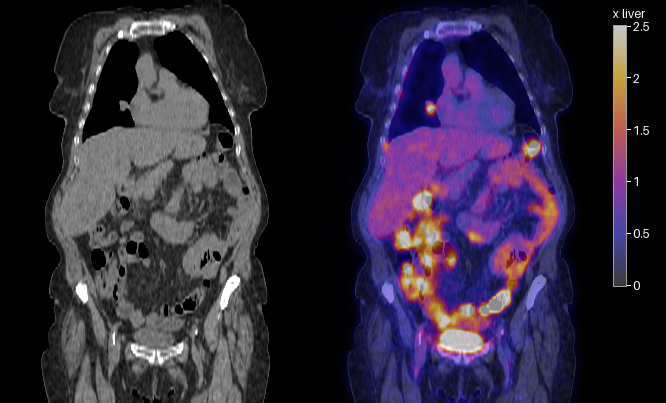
[18F]FDG PET/CT, coronal slice; CT on the left, PET fused with CT on the right.
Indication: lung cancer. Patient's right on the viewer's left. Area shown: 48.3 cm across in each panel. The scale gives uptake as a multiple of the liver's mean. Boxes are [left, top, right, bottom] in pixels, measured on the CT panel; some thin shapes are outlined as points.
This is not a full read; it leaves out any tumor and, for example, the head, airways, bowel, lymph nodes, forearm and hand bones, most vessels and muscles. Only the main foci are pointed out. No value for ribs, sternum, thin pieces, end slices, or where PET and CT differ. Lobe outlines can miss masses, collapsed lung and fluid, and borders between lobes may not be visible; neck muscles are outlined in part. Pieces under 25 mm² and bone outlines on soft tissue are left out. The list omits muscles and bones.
The plane lies in the front part of the trunk.
[{"structure": "urinary bladder", "location": "[134, 328, 173, 349]", "uptake": "peak above 2.5 times the liver's mean, the top of the scale"}, {"structure": "liver", "location": "[59, 128, 188, 236]", "uptake": "mean uptake on this slice 1.0 times the whole liver's mean outside the focus"}, {"structure": "left lower lobe", "location": "[210, 112, 233, 130]"}, {"structure": "right lower lobe", "location": "[83, 125, 105, 140]"}, {"structure": "right middle lobe", "location": "[86, 87, 135, 127]", "uptake": "mean uptake 0.3 times the liver's"}, {"structure": "left upper lobe", "location": "outline 174,31 178,31 179,34 186,37 193,49 204,59 206,68 209,74 212,75 217,90 222,97 226,111 220,111 219,115 213,115 210,118 210,100 206,99 199,90 196,90 192,83 183,80 175,71 170,71 166,65 162,65 155,41 158,40 158,37 167,37 168,34 173,34", "uptake": "mean uptake 0.2 times the liver's"}, {"structure": "right upper lobe", "location": "[97, 41, 138, 93]", "uptake": "mean uptake 0.3 times the liver's"}, {"structure": "pancreas", "location": "[137, 159, 172, 196]", "uptake": "mean uptake 0.7 times the liver's"}, {"structure": "stomach", "location": "[174, 134, 205, 158]", "uptake": "mean uptake 1.0 times the liver's"}, {"structure": "myocardium", "location": "[170, 87, 209, 127]", "uptake": "mean uptake 0.5 times the liver's"}, {"structure": "right atrium", "location": "[130, 87, 151, 124]", "uptake": "mean uptake 0.8 times the liver's"}, {"structure": "left ventricle", "location": "[179, 94, 204, 124]", "uptake": "mean uptake 0.6 times the liver's"}, {"structure": "right ventricle", "location": "[149, 81, 181, 130]", "uptake": "mean uptake 0.8 times the liver's"}, {"structure": "aorta", "location": "[136, 53, 155, 86]", "uptake": "mean uptake 0.9 times the liver's"}, {"structure": "left external iliac or femoral artery", "location": "[193, 325, 197, 333]"}, {"structure": "left femoral artery", "location": "[199, 344, 203, 355]"}, {"structure": "right external iliac or femoral artery", "location": "[108, 325, 117, 352]"}, {"structure": "left external iliac or femoral vein", "location": "[190, 331, 197, 355]"}, {"structure": "right femoral vein", "location": "[114, 337, 119, 355]"}, {"structure": "portal and splenic vein", "location": "[130, 156, 133, 158]"}, {"structure": "pulmonary artery", "location": "[158, 69, 175, 80]", "uptake": "mean uptake 0.8 times the liver's"}]
On PET there is increased uptake at [130, 306, 176, 352], in or next to the urinary bladder (peak above 2.5 times the liver's mean, the top of the scale).
Focal uptake in the lower chest or upper abdomen, left of the midline, at [218, 141, 233, 155]: peak above 2.5 times the liver's mean, the top of the scale. Focal uptake at the edge of the liver, at [107, 191, 125, 208]: peak above 2.5 times the liver's mean, the top of the scale. Focal uptake in the right lung field, in or next to the right middle lobe, at [120, 103, 127, 115]: peak above 2.5 times the liver's mean, the top of the scale.
Further areas of uptake in the abdomen or pelvis: [91, 222, 132, 249], [174, 291, 204, 315], [97, 262, 121, 296], [155, 303, 168, 315], [115, 253, 126, 268] and [142, 256, 148, 261]; brightest of these: peak above 2.5 times the liver's mean, the top of the scale.